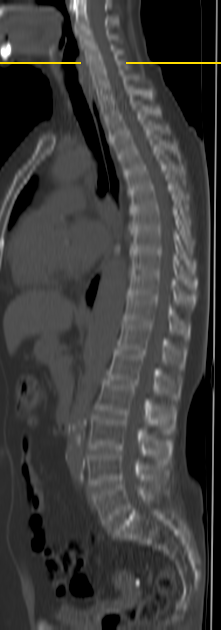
Sagittal CT along the spine; the yellow line, broken over the vertebra, marks the level of the next picture.
Level: C5.
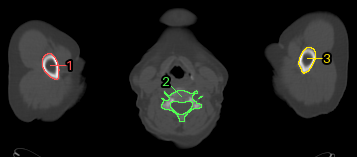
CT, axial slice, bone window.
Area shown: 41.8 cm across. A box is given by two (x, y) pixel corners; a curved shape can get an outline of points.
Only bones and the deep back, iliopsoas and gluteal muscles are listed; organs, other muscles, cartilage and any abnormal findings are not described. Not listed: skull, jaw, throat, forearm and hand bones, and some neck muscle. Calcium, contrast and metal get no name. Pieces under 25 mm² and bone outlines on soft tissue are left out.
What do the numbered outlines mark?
1: right humerus
2: C5
3: left humerus